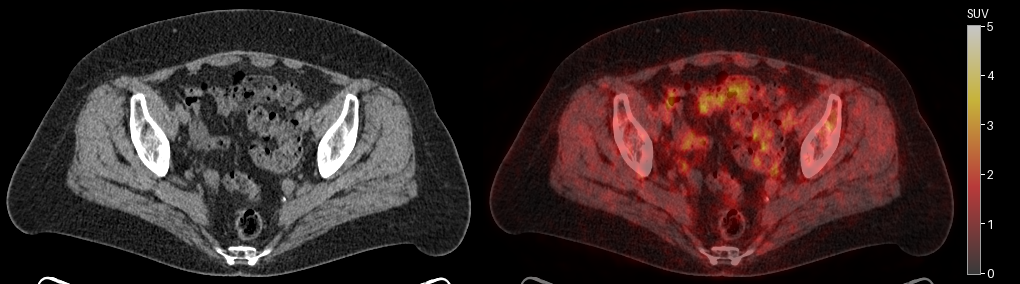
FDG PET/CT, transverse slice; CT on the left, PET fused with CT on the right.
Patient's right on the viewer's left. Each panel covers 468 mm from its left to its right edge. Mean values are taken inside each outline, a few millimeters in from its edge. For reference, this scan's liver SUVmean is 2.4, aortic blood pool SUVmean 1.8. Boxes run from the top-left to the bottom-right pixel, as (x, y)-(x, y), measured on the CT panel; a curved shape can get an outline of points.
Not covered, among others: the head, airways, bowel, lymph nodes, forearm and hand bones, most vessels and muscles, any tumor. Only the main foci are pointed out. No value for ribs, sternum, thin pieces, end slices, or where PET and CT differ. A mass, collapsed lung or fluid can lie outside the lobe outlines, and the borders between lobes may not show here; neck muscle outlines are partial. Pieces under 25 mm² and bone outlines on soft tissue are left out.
Pelvic level.
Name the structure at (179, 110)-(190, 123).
Right external iliac vein.
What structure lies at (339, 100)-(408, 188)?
Left gluteus medius, mean SUV 1.0.
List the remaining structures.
Left gluteus maximus: outline (402, 177) (407, 177) (413, 187) (410, 196) (402, 202) (345, 220) (304, 245) (294, 248) (285, 245) (295, 227) (337, 198) (380, 181); mean SUV 0.7
Right gluteus maximus: outline (75, 166) (84, 167) (98, 180) (178, 212) (207, 241) (210, 253) (203, 253) (130, 212) (82, 196) (71, 182); mean SUV 0.7
Left gluteus minimus: outline (369, 98) (381, 103) (375, 139) (353, 165) (345, 168) (362, 134) (363, 106); mean SUV 1.2
Right iliopsoas muscle: (129, 83)-(176, 134); mean SUV 1.1
Right external iliac artery: (175, 103)-(182, 112)
Right iliac bone: (131, 93)-(170, 176); mean SUV 1.3
Left external iliac artery: (305, 107)-(313, 117)
Left iliac bone: (317, 95)-(358, 177); mean SUV 1.6
Right gluteus minimus: (106, 95)-(142, 166); mean SUV 1.0
Left iliopsoas muscle: outline (354, 81) (358, 81) (361, 88) (348, 94) (336, 119) (324, 132) (315, 134) (311, 128) (312, 113) (334, 93); mean SUV 1.4
Sacrum: (217, 246)-(270, 265); mean SUV 0.7
Right gluteus medius: (77, 100)-(124, 179); mean SUV 1.0
Left external iliac vein: (300, 115)-(310, 129)